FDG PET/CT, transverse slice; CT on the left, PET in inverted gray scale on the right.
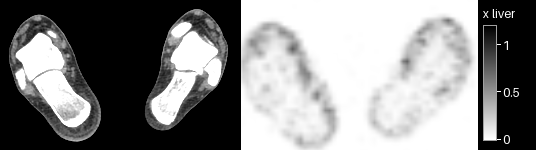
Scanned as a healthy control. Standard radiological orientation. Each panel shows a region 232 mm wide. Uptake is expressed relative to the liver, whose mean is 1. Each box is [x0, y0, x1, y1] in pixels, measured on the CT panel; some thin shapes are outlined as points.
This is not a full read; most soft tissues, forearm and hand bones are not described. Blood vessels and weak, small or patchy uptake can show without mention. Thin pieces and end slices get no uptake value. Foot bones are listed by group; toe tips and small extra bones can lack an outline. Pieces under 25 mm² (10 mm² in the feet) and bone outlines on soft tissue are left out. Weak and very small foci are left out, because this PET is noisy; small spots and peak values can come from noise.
Ankle or foot level.
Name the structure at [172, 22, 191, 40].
Left tibia.
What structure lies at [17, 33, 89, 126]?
Right tarsal bones, mean uptake 0.1 times the liver's.
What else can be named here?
Left tarsal bones: [151, 29, 217, 123]; mean uptake 0.1 times the liver's
Left fibula: [203, 58, 220, 85]; mean uptake 0.2 times the liver's
Right tibia: [47, 31, 55, 37]
Right fibula: [16, 67, 26, 88]